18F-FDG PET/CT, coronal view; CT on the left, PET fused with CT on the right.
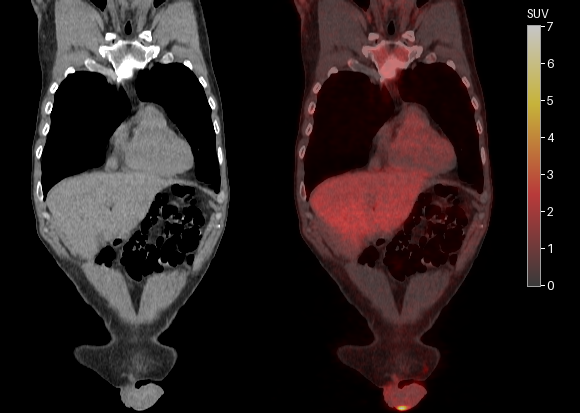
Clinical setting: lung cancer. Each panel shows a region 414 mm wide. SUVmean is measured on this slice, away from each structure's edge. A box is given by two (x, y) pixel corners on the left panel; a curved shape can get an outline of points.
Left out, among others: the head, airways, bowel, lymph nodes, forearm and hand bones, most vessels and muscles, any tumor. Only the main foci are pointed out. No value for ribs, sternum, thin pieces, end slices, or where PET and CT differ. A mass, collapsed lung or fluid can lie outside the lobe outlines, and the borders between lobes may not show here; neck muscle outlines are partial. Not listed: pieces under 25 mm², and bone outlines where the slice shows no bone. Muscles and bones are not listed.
The plane lies in the front part of the trunk.
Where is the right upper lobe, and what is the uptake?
At (53, 72)-(130, 120); SUVmean 0.3.
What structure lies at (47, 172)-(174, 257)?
Liver, SUVmean 1.8.
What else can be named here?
Gallbladder: (96, 234)-(104, 250)
Right middle lobe: (43, 105)-(119, 166); SUVmean 0.3
Stomach: (112, 232)-(130, 245)
Right atrium: (112, 127)-(123, 140)
Right ventricle: (120, 107)-(175, 175); SUVmean 1.2
Myocardium: (164, 137)-(194, 173); SUVmean 1.2
Right lower lobe: (41, 151)-(86, 198); SUVmean 0.2
Left ventricle: (173, 146)-(190, 168); SUVmean 1.1
Left upper lobe: (136, 63)-(219, 191); SUVmean 0.3
Focal uptake in the region below the hip bones, near the midline, at (134, 406)-(142, 408): peak above SUV 7, the top of the scale.